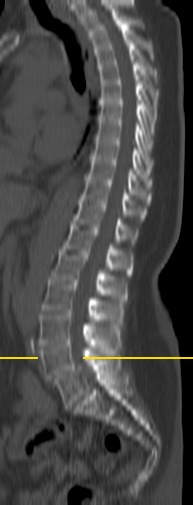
Sagittal CT along the spine; the yellow line, broken over the vertebra, marks the level of the next picture.
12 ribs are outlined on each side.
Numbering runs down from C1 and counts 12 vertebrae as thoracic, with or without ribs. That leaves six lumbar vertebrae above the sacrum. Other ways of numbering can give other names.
The slice is at L5.
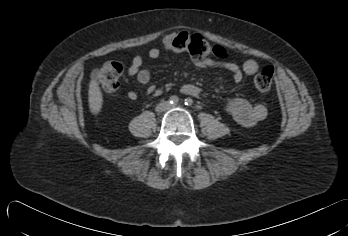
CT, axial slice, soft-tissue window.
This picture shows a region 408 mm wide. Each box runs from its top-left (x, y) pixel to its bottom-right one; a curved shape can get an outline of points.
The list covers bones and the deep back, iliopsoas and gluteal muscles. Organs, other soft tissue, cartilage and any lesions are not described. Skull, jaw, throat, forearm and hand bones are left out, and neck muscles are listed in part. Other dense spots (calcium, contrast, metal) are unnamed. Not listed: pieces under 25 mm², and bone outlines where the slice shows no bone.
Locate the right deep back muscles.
At (120, 152) to (173, 187).
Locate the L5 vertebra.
Outline (173, 109) (188, 113) (195, 137) (205, 145) (197, 149) (191, 146) (189, 150) (180, 153) (178, 175) (176, 155) (171, 151) (165, 152) (165, 144) (159, 149) (148, 145) (160, 135) (163, 118) and (160, 155) to (165, 162).
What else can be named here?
Left deep back muscles: (184, 152) to (234, 187)
Right psoas: (130, 111) to (156, 137)
Left psoas: (199, 114) to (226, 138)